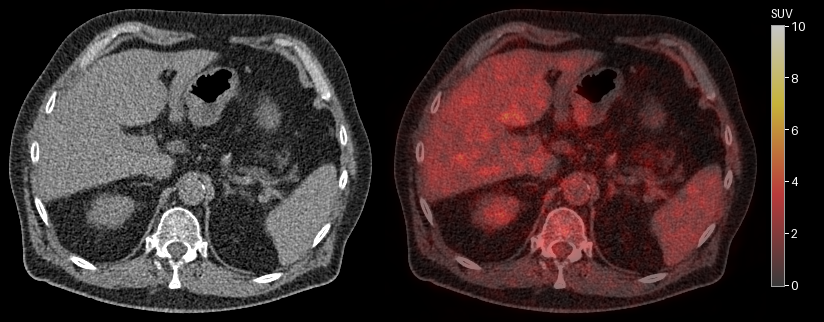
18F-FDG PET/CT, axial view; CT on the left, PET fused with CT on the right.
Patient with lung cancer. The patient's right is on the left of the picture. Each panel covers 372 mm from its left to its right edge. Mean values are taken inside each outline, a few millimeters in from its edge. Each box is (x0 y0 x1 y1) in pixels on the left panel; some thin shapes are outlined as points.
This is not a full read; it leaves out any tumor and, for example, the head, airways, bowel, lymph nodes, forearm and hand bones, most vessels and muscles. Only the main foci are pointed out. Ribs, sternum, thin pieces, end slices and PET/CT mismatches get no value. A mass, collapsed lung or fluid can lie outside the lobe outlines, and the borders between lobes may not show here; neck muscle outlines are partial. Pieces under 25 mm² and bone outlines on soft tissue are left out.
The slice passes through the abdomen.
Left adrenal gland: (223 181 235 197) and (238 190 246 195). Right adrenal gland: (138 181 152 184). The right kidney is at (89 196 132 226), SUVmean about 2.7. Liver (38 48 222 200) and (167 138 186 152): SUVmean about 2.4. Spleen, (264 164 336 265), SUVmean about 2.0. The stomach is at (186 65 240 124) and (252 92 282 135), SUVmean about 0.8. Aorta (178 178 205 204): SUVmean about 2.0. Inferior vena cava, (141 161 171 178), SUVmean about 1.8. Portal and splenic vein (118 133 157 151) and (266 187 279 195): SUVmean about 1.8. Left deep back muscles (183 266 248 294): SUVmean about 1.1. The right deep back muscles are at (103 261 168 286), SUVmean about 1.2. Vertebrae (parts of two levels) (153 207 200 258) and (169 258 194 288): SUVmean about 2.6. Right ribs: (46 93 54 112) and (32 142 38 161) and (35 199 48 225) and (147 238 153 250) and (72 258 95 269). The left ribs are at (340 127 346 144) and (340 172 346 189) and (312 224 328 246) and (199 242 206 255) and (253 273 279 281).